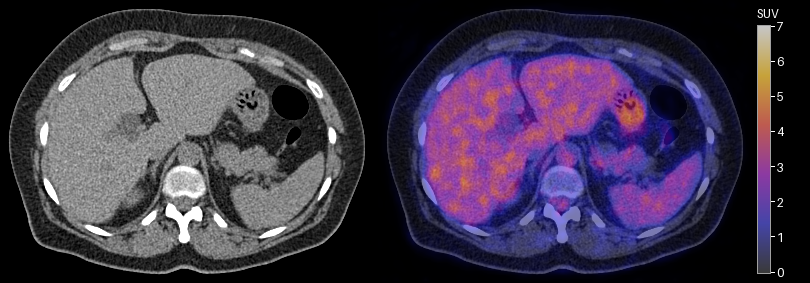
PET/CT with FDG, axial view; CT on the left, PET fused with CT on the right.
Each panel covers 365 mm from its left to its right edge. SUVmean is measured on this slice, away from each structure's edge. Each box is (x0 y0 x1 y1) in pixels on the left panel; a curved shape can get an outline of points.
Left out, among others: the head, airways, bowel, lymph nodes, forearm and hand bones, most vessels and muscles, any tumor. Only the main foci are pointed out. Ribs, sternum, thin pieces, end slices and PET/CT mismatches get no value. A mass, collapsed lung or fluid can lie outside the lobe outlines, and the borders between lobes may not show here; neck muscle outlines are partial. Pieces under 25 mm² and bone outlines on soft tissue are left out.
Abdominal level.
Anatomy and uptake:
Right adrenal gland: (141 161 160 182)
Right kidney: (127 190 142 203)
Liver: (49 53 254 223); SUVmean 3.1
Pancreas: (215 144 276 172); SUVmean 2.1, below the liver
Spleen: (230 153 323 229); SUVmean 2.5, below the liver
Stomach: (230 87 269 132); SUVmean 3.6, above the liver
Aorta: (178 143 202 165); SUVmean 2.5, below the liver
Inferior vena cava: (149 144 171 158); SUVmean 1.9, below the liver
Portal and splenic vein: (113 132 126 138) and (135 124 145 131)
Left deep back muscles: (190 220 246 255); SUVmean 0.8
Right deep back muscles: (115 221 177 254); SUVmean 0.8
Vertebrae (parts of two levels): (166 204 174 214) and (193 207 202 219) and outline 192,209 199,217 197,219 193,217 188,221 186,224 188,240 181,242 180,224 167,213 176,210 183,216
Right ribs: (58 75 74 91) and (41 124 46 145) and (44 179 59 203) and (142 211 156 224) and (87 226 111 235)
Left ribs: (308 83 322 97) and (329 129 334 143) and (318 178 329 200) and (214 214 226 226) and (258 227 283 237)